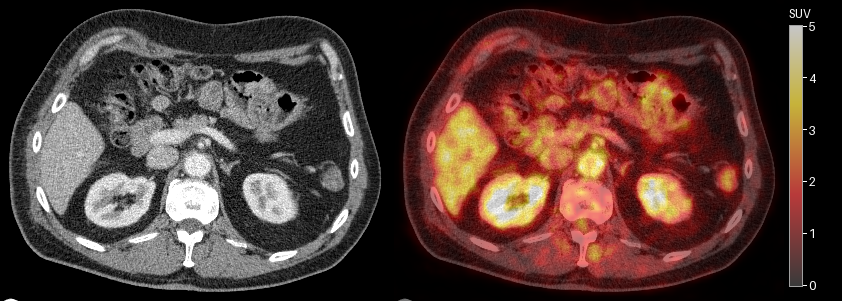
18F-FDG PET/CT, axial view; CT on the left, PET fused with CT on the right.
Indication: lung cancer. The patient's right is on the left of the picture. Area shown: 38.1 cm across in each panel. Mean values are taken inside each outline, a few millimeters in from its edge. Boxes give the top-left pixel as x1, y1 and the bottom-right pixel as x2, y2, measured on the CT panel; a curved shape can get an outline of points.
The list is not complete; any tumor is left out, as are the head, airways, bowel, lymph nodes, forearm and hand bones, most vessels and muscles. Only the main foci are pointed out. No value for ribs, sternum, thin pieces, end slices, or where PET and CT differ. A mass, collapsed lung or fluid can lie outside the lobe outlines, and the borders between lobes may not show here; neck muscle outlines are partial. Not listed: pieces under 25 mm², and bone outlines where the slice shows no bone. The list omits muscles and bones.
Abdominal level.
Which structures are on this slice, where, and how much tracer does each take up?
The left adrenal gland is at x1=220 y1=160 x2=239 y2=176. The left kidney is at x1=243 y1=173 x2=296 y2=223, SUVmean 3.8. Right kidney, x1=86 y1=173 x2=155 y2=226, SUVmean 4.3. The liver is at x1=39 y1=101 x2=105 y2=214, SUVmean 3.3. Pancreas: x1=173 y1=113 x2=211 y2=132. Stomach: x1=292 y1=101 x2=302 y2=119. The aorta is at x1=184 y1=153 x2=209 y2=176, SUVmean 3.5. Inferior vena cava, x1=147 y1=146 x2=177 y2=168, SUVmean 2.4. The portal and splenic vein is at x1=149 y1=129 x2=189 y2=143 and outline 204,126 211,127 222,133 234,144 235,151 227,148 205,132 196,131, SUVmean 2.3.
On PET there is increased uptake at x1=94 y1=191 x2=111 y2=211 and x1=136 y1=188 x2=146 y2=199, in or next to the right kidney (highest among them: peak above SUV 5, the top of the scale).